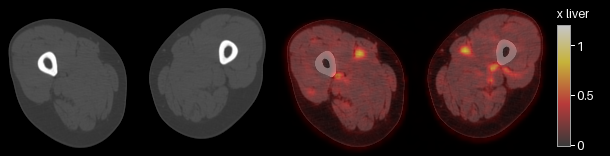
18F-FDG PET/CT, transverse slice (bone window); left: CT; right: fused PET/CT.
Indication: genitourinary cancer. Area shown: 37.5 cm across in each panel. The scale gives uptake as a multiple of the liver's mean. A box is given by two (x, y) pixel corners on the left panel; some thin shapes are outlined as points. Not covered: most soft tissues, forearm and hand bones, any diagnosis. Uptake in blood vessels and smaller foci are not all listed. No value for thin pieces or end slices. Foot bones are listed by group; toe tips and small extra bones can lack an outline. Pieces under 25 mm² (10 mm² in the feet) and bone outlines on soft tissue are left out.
The slice passes through the thighs.
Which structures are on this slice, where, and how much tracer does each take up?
Anatomy and uptake:
- Left femur: (218, 39)-(238, 64); mean uptake 0.1 times the liver's
- Right femur: (37, 51)-(57, 76); mean uptake 0.1 times the liver's